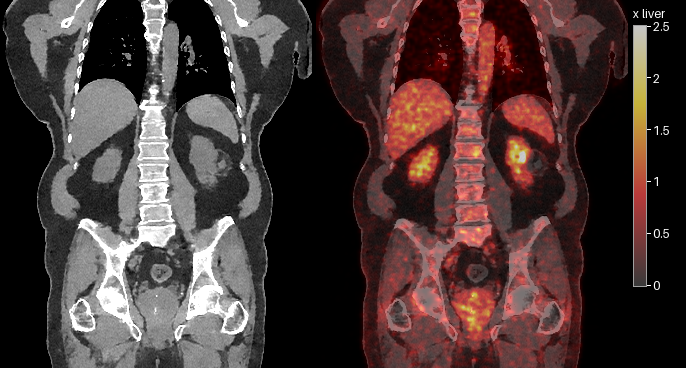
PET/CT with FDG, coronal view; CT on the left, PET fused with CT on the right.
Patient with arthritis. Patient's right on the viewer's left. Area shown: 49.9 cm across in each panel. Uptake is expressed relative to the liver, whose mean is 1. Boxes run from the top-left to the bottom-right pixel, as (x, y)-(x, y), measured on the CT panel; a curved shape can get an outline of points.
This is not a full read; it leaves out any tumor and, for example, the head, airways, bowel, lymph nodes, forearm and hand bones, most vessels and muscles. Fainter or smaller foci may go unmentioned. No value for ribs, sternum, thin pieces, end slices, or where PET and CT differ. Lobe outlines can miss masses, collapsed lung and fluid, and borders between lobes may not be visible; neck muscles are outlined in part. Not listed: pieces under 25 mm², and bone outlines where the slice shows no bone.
The plane lies in the back part of the trunk.
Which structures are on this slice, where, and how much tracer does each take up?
Structures:
- Bladder: (152, 287)-(165, 298); up to 2.0 x liver
- Left kidney: (189, 134)-(218, 184) and (220, 163)-(223, 165); about 1.6 x liver
- Right kidney: (91, 148)-(120, 182); about 1.4 x liver
- Liver: (72, 78)-(137, 158); here 1.0 times the whole liver's mean
- Lower lobe of the left lung: (168, 8)-(235, 108); about 0.3 x liver
- Lower lobe of the right lung: (79, 24)-(146, 102); about 0.3 x liver
- Upper lobe of the left lung: (169, 0)-(221, 43); about 0.2 x liver
- Upper lobe of the right lung: (90, 0)-(142, 34); about 0.2 x liver
- Spleen: (186, 94)-(237, 142); about 0.8 x liver
- Aorta: (161, 20)-(179, 97); about 1.0 x liver
- Left gluteus maximus: (229, 345)-(246, 367); about 0.2 x liver
- Right gluteus maximus: (68, 337)-(87, 367); about 0.2 x liver
- Left gluteus medius: (216, 225)-(249, 298); about 0.3 x liver
- Right gluteus medius: (66, 229)-(95, 303); about 0.3 x liver
- Left gluteus minimus: outline (214, 252) (217, 253) (218, 272) (229, 290) (229, 297) (225, 296) (216, 283) (210, 268) (211, 255); about 0.3 x liver
- Right gluteus minimus: outline (99, 254) (103, 255) (105, 260) (106, 267) (103, 281) (95, 296) (85, 299) (84, 297) (91, 291) (98, 276)
- Left psoas muscle: (169, 151)-(193, 231); about 0.2 x liver
- Left iliopsoas muscle: (196, 229)-(213, 247); about 0.2 x liver
- Right psoas muscle: (119, 150)-(137, 226); about 0.2 x liver
- Right iliopsoas muscle: (98, 225)-(119, 246); about 0.2 x liver
- Left iliac bone and acetabulum: outline (225, 215) (230, 215) (234, 223) (221, 235) (210, 257) (211, 272) (221, 287) (221, 293) (205, 293) (199, 301) (204, 305) (206, 312) (198, 313) (187, 319) (190, 290) (194, 278) (194, 253) (207, 248) (213, 241) (218, 233) (220, 220); about 0.5 x liver
- Left ischiopubic ramus and ischium: (174, 324)-(184, 339)
- Right iliac bone, acetabulum and ischium: outline (84, 218) (90, 219) (98, 236) (110, 248) (117, 249) (121, 247) (123, 249) (123, 263) (120, 272) (121, 282) (125, 289) (128, 314) (132, 323) (139, 328) (139, 339) (133, 337) (125, 319) (107, 311) (104, 307) (105, 303) (97, 294) (97, 289) (105, 276) (107, 260) (103, 249) (94, 241) (91, 235) (85, 229) (77, 227) (79, 220); about 0.5 x liver
- Sacrum: (138, 224)-(174, 244); about 0.8 x liver
- Left femur: (198, 289)-(248, 333); about 0.2 x liver
- Right femur: (69, 298)-(94, 331) and (97, 293)-(113, 309); about 0.2 x liver
- Left scapula: (229, 0)-(246, 25)
- Right scapula: outline (80, 0) (82, 0) (76, 8) (74, 15) (70, 20) (70, 23) (67, 27) (63, 27) (62, 20) (66, 16) (70, 16) (74, 12) (76, 5) (79, 3)
- Vertebrae (parts of 11 levels): (145, 0)-(151, 4) and (157, 0)-(163, 4) and (144, 5)-(164, 20) and (143, 21)-(164, 34) and (145, 35)-(160, 47) and (149, 89)-(156, 90) and (149, 100)-(153, 102) and (141, 105)-(162, 119) and (140, 121)-(165, 137) and (138, 141)-(167, 158) and (138, 163)-(167, 180) and (140, 183)-(167, 202) and (140, 204)-(173, 223); about 0.8 x liver
- Right ribs: (96, 0)-(106, 9) and (87, 23)-(92, 32) and (82, 39)-(87, 48) and (79, 53)-(83, 62) and (77, 66)-(81, 77) and (75, 83)-(78, 93) and (71, 108)-(74, 117) and (68, 134)-(70, 142) and (74, 161)-(76, 168)
- Left ribs: (205, 0)-(211, 5) and (214, 15)-(220, 25) and (220, 31)-(225, 40) and (224, 46)-(229, 55) and (228, 61)-(231, 70) and (230, 81)-(234, 92) and (236, 105)-(240, 115) and (242, 134)-(245, 142) and (239, 161)-(243, 168)
On PET there is increased uptake at (196, 153)-(197, 158), (198, 145)-(201, 148) and (202, 151)-(208, 162), in or next to the left kidney (brightest of these: peak above the display maximum of 2.5 x liver). On PET there is increased uptake at (102, 165)-(106, 167), in or next to the right kidney (up to 2.1 x liver).